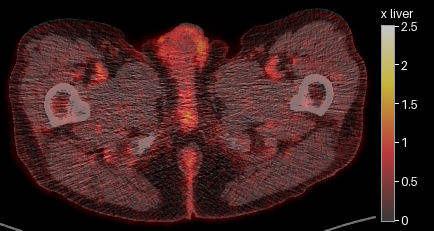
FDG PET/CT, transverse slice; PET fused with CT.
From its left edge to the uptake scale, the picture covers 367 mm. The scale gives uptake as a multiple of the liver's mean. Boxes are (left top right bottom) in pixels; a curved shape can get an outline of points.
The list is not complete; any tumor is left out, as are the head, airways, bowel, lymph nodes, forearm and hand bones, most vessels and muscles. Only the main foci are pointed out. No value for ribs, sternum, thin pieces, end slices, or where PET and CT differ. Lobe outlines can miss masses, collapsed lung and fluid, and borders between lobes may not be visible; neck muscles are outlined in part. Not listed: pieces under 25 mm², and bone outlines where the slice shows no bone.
The slice passes through the pelvis.
Left gluteus maximus (226 131 332 203): mean uptake 0.3 times the liver's. Right gluteus maximus, (45 140 156 207), mean uptake 0.3 times the liver's. The right ischium is at (139 136 153 151). Left femur (290 73 333 115): mean uptake 0.3 times the liver's. The right femur is at (44 82 89 126), mean uptake 0.3 times the liver's.